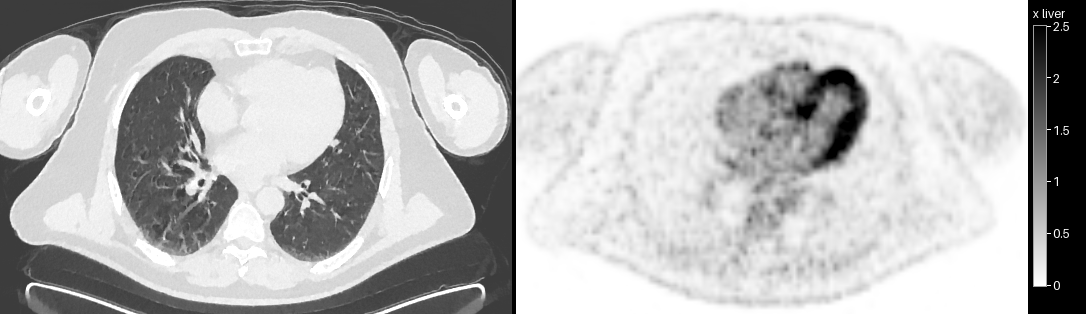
FDG PET/CT, axial slice (lung window); left: CT; right: PET, darker meaning more uptake.
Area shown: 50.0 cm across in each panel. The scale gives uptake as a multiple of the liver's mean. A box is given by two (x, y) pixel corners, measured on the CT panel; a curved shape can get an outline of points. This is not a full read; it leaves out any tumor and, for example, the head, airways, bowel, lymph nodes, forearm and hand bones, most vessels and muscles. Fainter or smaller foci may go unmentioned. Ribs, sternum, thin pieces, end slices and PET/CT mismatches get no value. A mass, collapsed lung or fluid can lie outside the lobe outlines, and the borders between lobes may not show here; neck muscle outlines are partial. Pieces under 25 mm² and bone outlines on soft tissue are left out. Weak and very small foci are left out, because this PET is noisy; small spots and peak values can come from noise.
Thoracic level.
Lower lobe of the left lung, (270, 171)-(377, 261), about 0.3 x liver. Lower lobe of the right lung, (124, 176)-(237, 255), about 0.3 x liver. Middle lobe of the right lung, (113, 54)-(214, 201), about 0.2 x liver. The upper lobe of the left lung is at (304, 59)-(384, 193), about 0.3 x liver. The heart muscle is at outline (314, 69) (327, 69) (339, 78) (345, 94) (344, 120) (327, 150) (311, 162) (297, 163) (289, 155) (311, 151) (334, 119) (337, 100) (331, 83) (315, 77) (300, 89) (287, 113) (278, 116) (269, 113) (269, 109) (297, 78), about 2.3 x liver. Left atrium (218, 134)-(288, 179): about 0.9 x liver. Right atrium, (197, 84)-(239, 134), about 0.9 x liver. The left ventricle is at (263, 78)-(336, 154), about 1.3 x liver. Right ventricle, (234, 58)-(307, 108), about 1.2 x liver. Aorta, (256, 188)-(283, 215) and (242, 110)-(254, 126), about 1.0 x liver. Left paraspinal muscles, (249, 258)-(296, 285), about 0.5 x liver. Right paraspinal muscles, (192, 255)-(236, 280), about 0.4 x liver. The left humerus is at (444, 94)-(467, 118), about 0.2 x liver. Right humerus, (26, 88)-(49, 115), about 0.3 x liver. Sternum: (234, 38)-(271, 55). The vertebrae (parts of two levels) are at (224, 203)-(263, 241) and (224, 246)-(263, 264) and (239, 268)-(244, 276), about 0.8 x liver. Right ribs: outline (135, 72) (139, 72) (139, 74) (123, 101) (117, 123) (114, 123) (115, 106) (126, 87) (127, 81) (131, 79) and (107, 169)-(120, 211) and outline (135, 237) (165, 254) (171, 264) (155, 262) (138, 247). The left ribs are at outline (355, 64) (365, 69) (373, 78) (382, 97) (384, 111) (378, 105) (377, 98) (368, 81) (355, 68) and (380, 155)-(391, 196) and outline (365, 232) (364, 240) (357, 250) (342, 264) (333, 270) (312, 271) (324, 260) (344, 251).